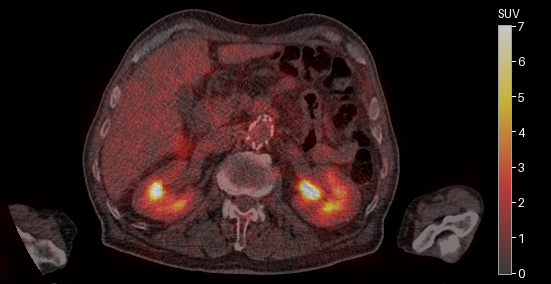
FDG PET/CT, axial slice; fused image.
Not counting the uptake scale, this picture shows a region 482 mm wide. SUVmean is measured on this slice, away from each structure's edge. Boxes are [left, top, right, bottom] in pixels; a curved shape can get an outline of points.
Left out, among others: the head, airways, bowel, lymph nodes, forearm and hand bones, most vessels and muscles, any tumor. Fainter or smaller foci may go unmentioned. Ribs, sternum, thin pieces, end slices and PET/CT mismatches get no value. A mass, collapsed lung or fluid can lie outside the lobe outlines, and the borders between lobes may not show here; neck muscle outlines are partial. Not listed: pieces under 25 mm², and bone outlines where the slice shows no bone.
Abdomen.
Outlined structures:
- Gallbladder: [178, 86, 192, 121]; SUVmean 0.5
- Left kidney: [292, 166, 360, 225]; SUVmean 2.3
- Right kidney: [132, 162, 202, 221]; SUVmean 2.7
- Liver: [101, 34, 212, 199] and [216, 43, 282, 64]; SUVmean 1.1
- Pancreas: [209, 99, 234, 127]; SUVmean 1.1
- Aorta: [246, 117, 272, 147]; SUVmean 1.3
- Inferior vena cava: [203, 126, 232, 148]; SUVmean 1.0
- Left deep back muscles: [249, 219, 312, 258]; SUVmean 0.5
- Right deep back muscles: [161, 217, 232, 255]; SUVmean 0.4
- Left psoas: [275, 183, 278, 198]
- Right psoas: [212, 188, 217, 194]
- Left humerus: [413, 211, 477, 251]; SUVmean 0.2
- Right humerus: [21, 232, 64, 264]; SUVmean 0.2
- Vertebrae (parts of two levels): [247, 152, 269, 161] and outline 221,169 228,175 230,183 256,189 271,185 271,190 262,196 227,193 218,184 218,172 and [223, 200, 229, 215] and [229, 205, 257, 250] and [258, 206, 263, 219]; SUVmean 0.9
- Right ribs: [110, 87, 118, 106] and [100, 120, 109, 136] and [93, 162, 98, 178] and [109, 207, 118, 218] and [135, 224, 147, 227]
- Left ribs: [373, 128, 381, 141] and [381, 162, 386, 177] and [365, 197, 376, 214]
On PET there is increased uptake at [298, 181, 320, 199] and [323, 202, 338, 211], in or next to the left kidney (highest among them: peak above SUV 7, the top of the scale). Increased uptake in or close to the right kidney lies at [149, 182, 163, 199]; peak above SUV 7, the top of the scale.